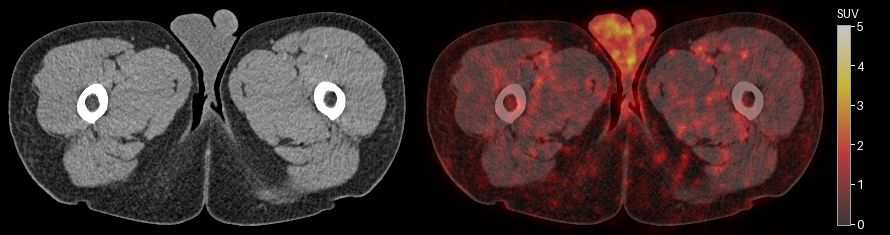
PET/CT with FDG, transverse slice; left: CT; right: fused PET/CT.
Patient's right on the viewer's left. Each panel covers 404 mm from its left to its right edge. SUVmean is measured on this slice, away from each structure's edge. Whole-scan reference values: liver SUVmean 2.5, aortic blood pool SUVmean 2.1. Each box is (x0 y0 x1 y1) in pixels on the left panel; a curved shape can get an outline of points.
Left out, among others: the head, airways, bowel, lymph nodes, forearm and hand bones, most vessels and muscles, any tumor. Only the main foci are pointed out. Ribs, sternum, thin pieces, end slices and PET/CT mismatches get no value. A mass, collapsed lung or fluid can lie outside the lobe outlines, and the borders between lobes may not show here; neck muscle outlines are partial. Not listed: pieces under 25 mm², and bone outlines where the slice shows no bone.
Upper thighs.
| Structure | Location | Uptake |
|---|---|---|
| left gluteus maximus | (294 135 354 184) | SUVmean about 0.5 |
| right gluteus maximus | (69 139 131 181) | SUVmean about 0.5 |
| left femur | (314 81 345 119) | SUVmean about 0.6 |
| right femur | (77 84 107 122) | SUVmean about 0.9 |